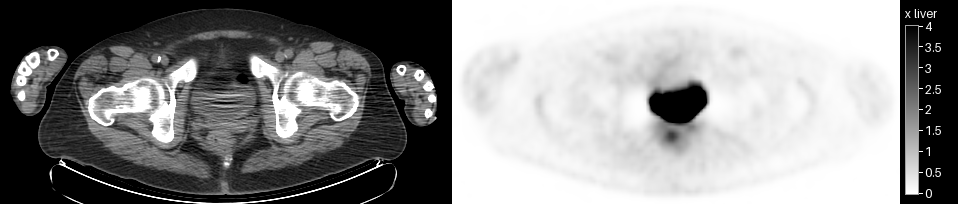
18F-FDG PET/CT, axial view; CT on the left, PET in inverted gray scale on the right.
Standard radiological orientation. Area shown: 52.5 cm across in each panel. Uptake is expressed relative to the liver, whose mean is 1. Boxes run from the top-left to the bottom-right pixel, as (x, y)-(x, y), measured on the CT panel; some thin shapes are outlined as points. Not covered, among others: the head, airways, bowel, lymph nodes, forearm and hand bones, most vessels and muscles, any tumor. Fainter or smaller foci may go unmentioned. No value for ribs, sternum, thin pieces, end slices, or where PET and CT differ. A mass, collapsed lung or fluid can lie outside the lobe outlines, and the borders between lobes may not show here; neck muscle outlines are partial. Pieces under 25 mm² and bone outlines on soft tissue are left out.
Pelvic level.
The left femoral artery is at (284, 49)-(293, 58). Right femoral artery: (152, 54)-(160, 62). The left femoral vein is at (275, 52)-(284, 62). Right femoral vein at (161, 56)-(168, 65). The left gluteus maximus is at (244, 125)-(350, 172), mean uptake 0.3 times the liver's. The right gluteus maximus is at outline (94, 127) (118, 130) (149, 146) (197, 161) (206, 168) (206, 174) (196, 177) (129, 160) (107, 148) (93, 132), mean uptake 0.4 times the liver's. Left iliopsoas, (292, 50)-(324, 76), mean uptake 0.2 times the liver's. Right iliopsoas, (128, 55)-(151, 73), mean uptake 0.4 times the liver's. Left acetabulum, superior pubic ramus and ischium outline (253, 57) (277, 70) (277, 93) (300, 110) (295, 118) (296, 129) (287, 137) (281, 137) (276, 131) (273, 85) (268, 77) (254, 74): mean uptake 0.2 times the liver's. The right acetabulum, superior pubic ramus and ischium are at outline (191, 60) (195, 62) (193, 78) (182, 82) (174, 92) (173, 136) (167, 142) (161, 141) (152, 134) (153, 123) (150, 117) (170, 100) (166, 77), mean uptake 0.5 times the liver's. Left femur, (284, 72)-(358, 120), mean uptake 0.2 times the liver's. Right femur, (88, 78)-(164, 125), mean uptake 0.3 times the liver's.
There is increased uptake at (196, 81)-(255, 143) (peak over 4 x liver, where the scale ends).